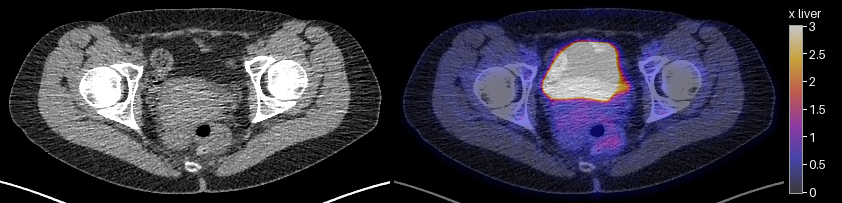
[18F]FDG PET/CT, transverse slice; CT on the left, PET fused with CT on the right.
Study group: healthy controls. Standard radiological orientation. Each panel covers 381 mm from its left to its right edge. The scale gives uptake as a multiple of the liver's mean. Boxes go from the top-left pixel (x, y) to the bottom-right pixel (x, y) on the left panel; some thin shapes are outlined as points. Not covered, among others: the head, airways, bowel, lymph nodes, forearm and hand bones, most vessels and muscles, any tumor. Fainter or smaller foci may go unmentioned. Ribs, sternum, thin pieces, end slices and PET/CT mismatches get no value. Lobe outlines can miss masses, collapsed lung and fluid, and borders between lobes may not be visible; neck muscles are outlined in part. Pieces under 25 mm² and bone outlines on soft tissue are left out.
The slice passes through the pelvis.
Urinary bladder, (177, 80) to (205, 97), peak over 3 x liver, where the scale ends. The left external iliac or femoral artery is at (257, 39) to (264, 46). Right external iliac or femoral artery at (123, 44) to (132, 50). Left external iliac or femoral vein: (248, 44) to (258, 55). Right external iliac or femoral vein at (131, 48) to (141, 58). Left gluteus maximus outline (344, 94) (346, 109) (332, 129) (282, 147) (246, 169) (220, 172) (220, 162) (246, 147) (257, 134) (309, 116): mean uptake 0.2 times the liver's. The right gluteus maximus is at outline (43, 93) (77, 119) (104, 125) (162, 157) (172, 165) (172, 175) (151, 172) (112, 153) (74, 143) (60, 135) (43, 116), mean uptake 0.2 times the liver's. Left gluteus medius (314, 62) to (344, 109): mean uptake 0.2 times the liver's. The right gluteus medius is at (40, 57) to (75, 113), mean uptake 0.3 times the liver's. The left gluteus minimus is at outline (317, 54) (321, 57) (323, 67) (321, 83) (315, 98) (307, 106) (302, 106) (302, 100) (313, 83). Right gluteus minimus: (66, 76) to (85, 109). Left iliopsoas, (262, 30) to (296, 56), mean uptake 0.3 times the liver's. Right iliopsoas, (96, 34) to (126, 59), mean uptake 0.2 times the liver's. The left hip bone around the acetabulum is at outline (256, 56) (273, 59) (259, 77) (262, 92) (267, 96) (272, 96) (272, 93) (295, 97) (292, 99) (295, 103) (253, 123) (257, 112) (256, 88) (245, 69) (245, 60), mean uptake 0.5 times the liver's. Right hip bone around the acetabulum, (99, 62) to (142, 129), mean uptake 0.5 times the liver's. Coccyx or lowest sacrum at (185, 162) to (198, 170). Left femur (268, 59) to (307, 100): mean uptake 0.1 times the liver's. The right femur is at (79, 65) to (121, 108), mean uptake 0.1 times the liver's.
On PET there is increased uptake at (148, 42) to (233, 101), in or next to the urinary bladder (peak over 3 x liver, where the scale ends). The bladder's uptake reaches beyond its CT outline.